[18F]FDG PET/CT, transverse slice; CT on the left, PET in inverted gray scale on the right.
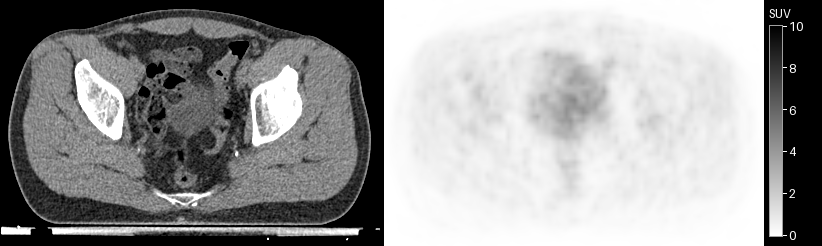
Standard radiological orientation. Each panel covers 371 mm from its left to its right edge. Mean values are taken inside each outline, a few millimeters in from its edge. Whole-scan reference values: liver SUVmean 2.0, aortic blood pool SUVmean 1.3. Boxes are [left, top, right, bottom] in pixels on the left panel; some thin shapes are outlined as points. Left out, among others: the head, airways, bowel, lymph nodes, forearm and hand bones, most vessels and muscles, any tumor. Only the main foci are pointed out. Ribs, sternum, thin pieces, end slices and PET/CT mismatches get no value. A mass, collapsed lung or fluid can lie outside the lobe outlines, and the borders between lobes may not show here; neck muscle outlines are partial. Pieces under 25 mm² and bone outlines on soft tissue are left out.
Pelvis.
| Structure | Location | Uptake |
|---|---|---|
| left external iliac artery | [243, 59, 253, 67] | - |
| right external iliac artery | [129, 56, 137, 65] | - |
| left external iliac vein | [235, 66, 246, 85] | - |
| right external iliac vein | [135, 63, 143, 78] | - |
| left gluteus maximus | [209, 137, 353, 207] | SUVmean 0.6 |
| right gluteus maximus | outline 30,132 64,159 99,166 137,180 160,200 159,207 140,208 52,187 44,181 30,159 27,151 | SUVmean 0.6 |
| left gluteus medius | [283, 62, 350, 162] | SUVmean 0.8 |
| right gluteus medius | [27, 60, 77, 151] and [90, 152, 97, 156] | SUVmean 0.8 |
| left gluteus minimus | outline 311,65 316,66 313,82 319,92 319,108 310,127 296,141 283,144 303,108 308,85 306,72 | SUVmean 1.0 |
| right gluteus minimus | outline 58,56 65,57 68,62 69,91 77,107 96,129 94,133 75,125 55,101 52,65 | SUVmean 1.0 |
| left iliopsoas | [249, 42, 303, 81] | SUVmean 0.8 |
| right iliopsoas | [72, 39, 136, 90] | SUVmean 0.8 |
| left ilium and acetabulum | [251, 65, 301, 144] | SUVmean 1.0 |
| right ilium | [75, 59, 123, 138] | SUVmean 1.3 |
| sacrum | [156, 191, 211, 206] | - |
There is also increased uptake at [181, 96, 201, 117] (peak SUV 4.7 in this picture).